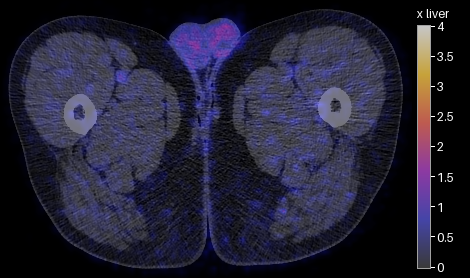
FDG PET/CT, axial view; PET fused with CT.
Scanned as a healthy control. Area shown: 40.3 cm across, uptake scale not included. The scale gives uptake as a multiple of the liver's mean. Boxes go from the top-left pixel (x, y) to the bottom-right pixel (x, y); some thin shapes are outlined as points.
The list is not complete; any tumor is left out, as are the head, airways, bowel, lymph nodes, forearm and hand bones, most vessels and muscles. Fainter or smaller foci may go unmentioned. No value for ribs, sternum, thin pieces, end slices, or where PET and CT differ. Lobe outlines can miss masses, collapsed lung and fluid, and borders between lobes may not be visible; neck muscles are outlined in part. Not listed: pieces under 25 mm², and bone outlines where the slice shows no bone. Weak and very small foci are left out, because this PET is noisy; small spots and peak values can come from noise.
Level of the upper thighs, below the pelvic bones.
Structures:
Left gluteus maximus: (279, 149) to (354, 233); mean uptake 0.2 times the liver's
Right gluteus maximus: (64, 162) to (140, 242); mean uptake 0.2 times the liver's
Left femur: (318, 87) to (351, 127); mean uptake 0.2 times the liver's
Right femur: (63, 93) to (96, 134); mean uptake 0.3 times the liver's